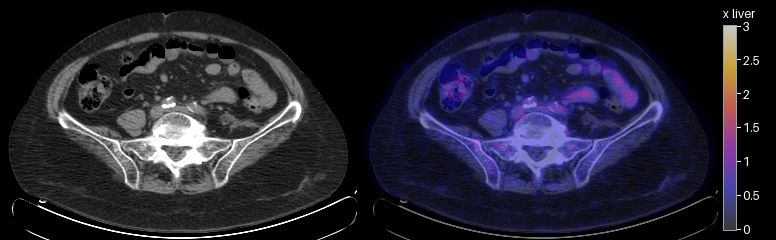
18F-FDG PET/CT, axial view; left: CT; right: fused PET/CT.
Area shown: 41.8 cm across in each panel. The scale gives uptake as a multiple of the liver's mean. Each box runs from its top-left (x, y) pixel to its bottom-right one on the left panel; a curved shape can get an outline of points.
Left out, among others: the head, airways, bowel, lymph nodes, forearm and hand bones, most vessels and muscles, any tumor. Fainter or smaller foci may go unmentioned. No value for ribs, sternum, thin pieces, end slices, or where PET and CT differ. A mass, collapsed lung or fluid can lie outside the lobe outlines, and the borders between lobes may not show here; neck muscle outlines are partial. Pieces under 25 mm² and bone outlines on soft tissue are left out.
Pelvis.
[{"structure": "left common iliac artery", "location": "(187, 102) to (207, 115)"}, {"structure": "right common iliac artery", "location": "(161, 97) to (175, 107)"}, {"structure": "left common iliac vein", "location": "(170, 106) to (193, 114)"}, {"structure": "right common iliac vein", "location": "(150, 106) to (163, 118)"}, {"structure": "left deep back muscles", "location": "(183, 169) to (211, 192)", "uptake": "mean uptake 0.3 times the liver's"}, {"structure": "right deep back muscles", "location": "(142, 167) to (173, 192)", "uptake": "mean uptake 0.4 times the liver's"}, {"structure": "left gluteus medius", "location": "outline (286, 124) (292, 125) (293, 129) (285, 141) (251, 166) (240, 171) (235, 170) (237, 162) (249, 147)", "uptake": "mean uptake 0.3 times the liver's"}, {"structure": "right gluteus medius", "location": "outline (67, 130) (86, 136) (104, 148) (117, 163) (119, 172) (115, 172) (87, 148) (69, 139) (65, 135)", "uptake": "mean uptake 0.3 times the liver's"}, {"structure": "left psoas", "location": "(220, 114) to (236, 127)"}, {"structure": "right psoas", "location": "(119, 110) to (144, 133)", "uptake": "mean uptake 0.5 times the liver's"}, {"structure": "right iliacus", "location": "(95, 127) to (117, 137)"}, {"structure": "left ilium", "location": "outline (294, 101) (300, 105) (298, 117) (248, 144) (229, 169) (226, 181) (218, 186) (213, 170) (231, 149) (233, 141) (262, 130)", "uptake": "mean uptake 0.5 times the liver's"}, {"structure": "right ilium", "location": "outline (60, 112) (66, 113) (96, 134) (116, 140) (121, 151) (137, 168) (137, 187) (133, 188) (126, 183) (122, 168) (101, 143) (89, 135) (64, 127) (59, 121)", "uptake": "mean uptake 0.7 times the liver's"}, {"structure": "sacrum", "location": "(121, 133) to (230, 175)", "uptake": "mean uptake 0.7 times the liver's"}, {"structure": "vertebra", "location": "(153, 113) to (201, 137)", "uptake": "mean uptake 0.6 times the liver's"}]